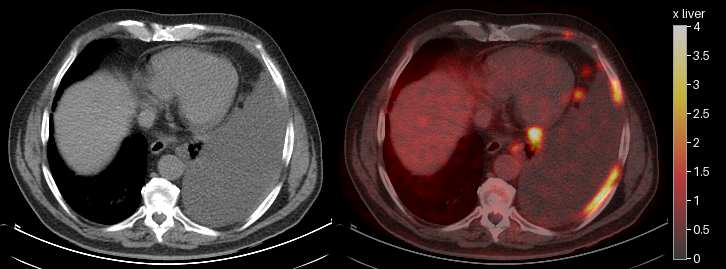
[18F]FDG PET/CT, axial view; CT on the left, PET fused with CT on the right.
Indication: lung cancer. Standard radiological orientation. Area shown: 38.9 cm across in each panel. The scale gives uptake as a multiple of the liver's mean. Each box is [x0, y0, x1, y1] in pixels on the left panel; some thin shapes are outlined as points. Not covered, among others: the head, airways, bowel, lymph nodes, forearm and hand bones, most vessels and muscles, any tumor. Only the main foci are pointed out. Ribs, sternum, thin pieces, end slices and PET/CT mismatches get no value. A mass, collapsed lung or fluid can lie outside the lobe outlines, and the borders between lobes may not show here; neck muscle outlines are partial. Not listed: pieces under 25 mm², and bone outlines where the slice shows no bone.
Lower chest and upper abdomen.
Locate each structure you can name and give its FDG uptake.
Outlined structures:
- Liver: [53, 72, 134, 172]; mean uptake on this slice 0.9 times the whole liver's mean
- Lower lobe of the right lung: [48, 135, 147, 224]; about 0.5 x liver
- Middle lobe of the right lung: outline 98,40 110,40 111,44 102,50 92,69 62,89 54,103 64,73 87,45
- Heart muscle: outline 217,58 226,59 235,67 238,73 236,93 228,111 218,122 204,128 195,128 178,112 177,96 201,67; about 0.5 x liver
- Right atrium: [132, 85, 166, 112]
- Left ventricle: [185, 66, 231, 118]; about 0.5 x liver
- Right ventricle: [148, 48, 216, 98]; about 0.6 x liver
- Aorta: [158, 154, 184, 179]; about 0.7 x liver
- IVC: [139, 113, 156, 126]
- Left paraspinal muscles: [165, 230, 203, 245]; about 0.5 x liver
- Right paraspinal muscles: [120, 227, 153, 242]; about 0.3 x liver
- Sternum: [152, 27, 175, 40]
- Vertebrae (parts of two levels): [142, 179, 177, 227] and [154, 229, 165, 237]
- Right ribs: [53, 53, 75, 88] and [42, 113, 48, 144] and outline 43,168 47,170 51,176 68,213 50,188 and outline 141,207 144,208 143,216 137,219 131,226 121,229 108,229 125,221
- Left ribs: outline 263,55 270,61 279,74 283,83 284,93 282,93 274,81 and [283, 127, 293, 164] and outline 277,187 278,191 275,197 263,213 240,230 and outline 176,208 187,219 197,225 211,229 214,234 188,230 175,217
There is a focus of increased uptake in the lower chest or upper abdomen, left of the midline, next to the heart muscle (peak above the display maximum of 4 x liver), at [192, 127, 205, 147]. Focal uptake in the lower chest or upper abdomen, left of the midline, next to a left rib, at [250, 168, 282, 212]: peak above the display maximum of 4 x liver. Focal uptake at the edge of a left rib, at [276, 81, 284, 101]: up to 2.9 x liver.